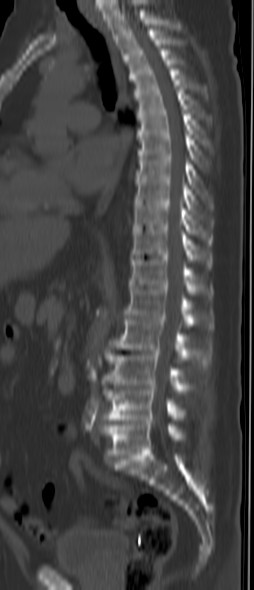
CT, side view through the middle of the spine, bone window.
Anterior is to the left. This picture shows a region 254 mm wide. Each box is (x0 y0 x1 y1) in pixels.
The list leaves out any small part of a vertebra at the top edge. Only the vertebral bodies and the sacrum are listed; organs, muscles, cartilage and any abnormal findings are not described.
Vertebral bodies, top to bottom:
C7: (101 0 118 16) (cut by the top edge)
T1: (109 15 129 35)
T2: (118 35 138 55)
T3: (129 55 148 74)
T4: (135 70 156 94)
T5: (139 95 163 114)
T6: (140 115 168 134)
T7: (142 135 170 159)
T8: (140 160 170 179)
T9: (136 180 170 204)
T10: (135 205 168 229)
T11: (133 230 166 254)
T12: (132 255 166 284)
L1: (130 285 165 314)
L2: (122 320 162 349)
L3: (116 355 156 384)
L4: (114 390 152 419)
L5: (112 425 149 449)
Sacrum and coccyx: (115 445 212 574)